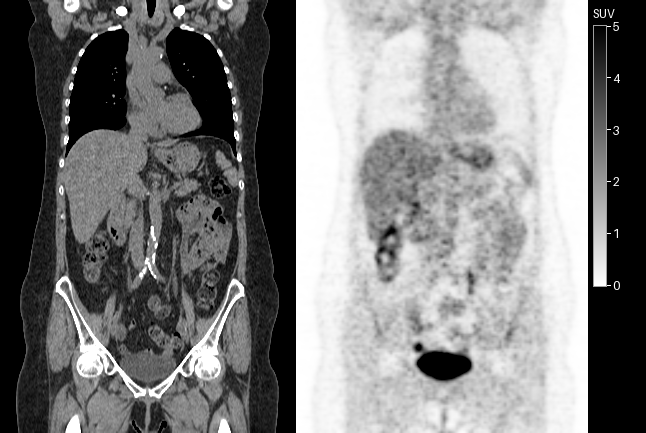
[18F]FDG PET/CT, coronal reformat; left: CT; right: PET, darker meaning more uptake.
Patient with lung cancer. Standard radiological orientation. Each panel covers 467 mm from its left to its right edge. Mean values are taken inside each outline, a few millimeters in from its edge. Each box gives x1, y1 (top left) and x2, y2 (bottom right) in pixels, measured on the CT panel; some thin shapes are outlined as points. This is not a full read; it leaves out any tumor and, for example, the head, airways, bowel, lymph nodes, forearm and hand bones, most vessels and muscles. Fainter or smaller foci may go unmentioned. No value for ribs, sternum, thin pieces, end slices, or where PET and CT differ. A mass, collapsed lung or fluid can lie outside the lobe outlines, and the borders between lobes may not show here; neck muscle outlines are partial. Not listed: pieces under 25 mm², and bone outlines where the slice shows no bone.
The plane lies in the middle of the trunk.
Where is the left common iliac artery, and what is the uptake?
At x1=148 y1=261 x2=162 y2=280; SUVmean about 1.6, below the liver.
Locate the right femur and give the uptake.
At x1=76 y1=352 x2=102 y2=378 and x1=65 y1=414 x2=79 y2=432; SUVmean about 0.6.
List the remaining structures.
Right clavicle: x1=116 y1=6 x2=125 y2=16
Right lower lobe: x1=66 y1=116 x2=125 y2=151; SUVmean about 0.5, well below the liver
Right iliac artery: outline 146,261 148,262 148,265 145,268 145,273 140,279 138,286 136,288 132,288 131,285 134,282 134,277 143,267 143,262 and x1=113 y1=311 x2=118 y2=321
Left ribs: x1=180 y1=24 x2=192 y2=31 and x1=204 y1=34 x2=209 y2=40 and x1=217 y1=49 x2=222 y2=55 and x1=223 y1=67 x2=228 y2=72 and x1=227 y1=82 x2=231 y2=87 and x1=232 y1=97 x2=234 y2=104 and x1=233 y1=112 x2=236 y2=121 and x1=233 y1=131 x2=237 y2=140 and x1=237 y1=154 x2=240 y2=160 and x1=239 y1=180 x2=242 y2=188
Left external iliac artery: x1=180 y1=319 x2=186 y2=331
Right ribs: x1=108 y1=26 x2=120 y2=31 and x1=91 y1=34 x2=97 y2=38 and x1=79 y1=49 x2=83 y2=55 and x1=72 y1=67 x2=76 y2=74 and x1=69 y1=82 x2=72 y2=89 and x1=66 y1=99 x2=68 y2=106 and x1=65 y1=116 x2=68 y2=123 and x1=64 y1=137 x2=67 y2=143 and x1=59 y1=159 x2=63 y2=166 and x1=59 y1=186 x2=62 y2=194
Inferior vena cava: x1=130 y1=219 x2=142 y2=261 and x1=127 y1=167 x2=140 y2=196 and x1=129 y1=126 x2=147 y2=149; SUVmean about 1.7, below the liver
Liver: x1=64 y1=129 x2=152 y2=243 and x1=158 y1=141 x2=175 y2=145; SUVmean about 2.4 outside the focus
Left iliopsoas: outline 183,296 186,296 189,300 196,319 209,317 219,306 224,296 218,316 204,332 199,342 195,344 191,344 190,336 188,335 and x1=207 y1=373 x2=224 y2=398; SUVmean about 1.3
Right humerus: x1=64 y1=0 x2=78 y2=10; SUVmean about 1.2
Stomach: x1=157 y1=142 x2=199 y2=173; SUVmean about 2.6, similar to the liver
Right upper lobe: x1=73 y1=30 x2=128 y2=89; SUVmean about 0.4, well below the liver
Left ventricle: x1=162 y1=97 x2=193 y2=128; SUVmean about 1.8, below the liver
Left gluteus minimus: x1=221 y1=313 x2=234 y2=363; SUVmean about 1.1
Right external iliac vein: x1=111 y1=322 x2=116 y2=336
Left external iliac vein: x1=182 y1=330 x2=187 y2=342
Right middle lobe: x1=69 y1=86 x2=125 y2=121; SUVmean about 0.4, well below the liver
Left atrium: x1=154 y1=103 x2=167 y2=121
Urinary bladder: x1=119 y1=352 x2=175 y2=381; peak over SUV 5, where the scale ends
Left hip bone: outline 232,279 236,279 240,283 243,295 232,304 222,322 216,343 216,353 213,355 212,353 198,355 195,358 193,370 189,376 183,376 176,372 173,380 161,395 150,396 148,388 153,388 167,379 174,372 174,369 180,365 188,352 205,336 223,308; SUVmean about 1.4
Left lower lobe: outline 217,126 232,126 234,153 231,144 218,136 212,136 211,134 183,136 193,131; SUVmean about 0.5, well below the liver
Right atrium: x1=127 y1=94 x2=153 y2=132; SUVmean about 1.7, below the liver
Pancreas: x1=174 y1=178 x2=199 y2=196 and x1=125 y1=201 x2=134 y2=224; SUVmean about 1.8, below the liver
Right iliopsoas: x1=75 y1=298 x2=112 y2=344 and x1=78 y1=382 x2=90 y2=398; SUVmean about 1.2
Right thyroid lobe: x1=140 y1=0 x2=150 y2=23; SUVmean about 1.7, below the liver
Left femur: x1=194 y1=354 x2=220 y2=380 and x1=218 y1=418 x2=229 y2=432; SUVmean about 0.6
Left humerus: x1=218 y1=0 x2=231 y2=8
Spleen: x1=215 y1=150 x2=237 y2=185; SUVmean about 1.8, below the liver
Right gluteus minimus: x1=64 y1=304 x2=75 y2=353; SUVmean about 0.9
Right gluteus medius: x1=47 y1=294 x2=64 y2=359; SUVmean about 0.9
Left upper lobe: x1=166 y1=28 x2=232 y2=128; SUVmean about 0.4, well below the liver
Myocardium: outline 174,92 189,94 201,116 201,121 194,130 178,136 165,134 160,130 160,126 167,129 185,129 192,125 194,114 184,98 170,96; SUVmean about 1.6, below the liver
Aorta: x1=132 y1=47 x2=161 y2=102 and x1=146 y1=186 x2=161 y2=260; SUVmean about 1.8, below the liver
Right hip bone: outline 63,276 67,276 73,301 93,336 109,352 116,365 122,369 126,376 145,390 145,395 134,396 134,392 127,387 127,384 117,372 107,374 104,370 102,358 98,353 95,351 80,351 80,337 72,313 63,296 55,291 58,279; SUVmean about 1.3
Portal and splenic vein: x1=169 y1=182 x2=177 y2=190
Left thyroid lobe: x1=151 y1=0 x2=162 y2=25; SUVmean about 1.9, below the liver
Pulmonary artery: x1=150 y1=66 x2=169 y2=81; SUVmean about 1.8, below the liver
Left gluteus medius: x1=233 y1=298 x2=248 y2=359; SUVmean about 1.0
A focus of increased uptake lies over the liver, at x1=87 y1=225 x2=99 y2=237; peak over SUV 5, where the scale ends.
There is increased uptake outside the named organs at x1=82 y1=247 x2=88 y2=252 (peak SUV 4.8 in this picture). Uptake is also increased at x1=119 y1=343 x2=125 y2=350 (peak over SUV 5, where the scale ends).